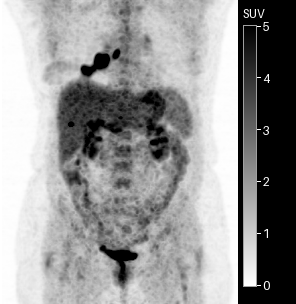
MIP of an FDG PET scan, anterior view, shoulders to thighs, in inverted gray scale.
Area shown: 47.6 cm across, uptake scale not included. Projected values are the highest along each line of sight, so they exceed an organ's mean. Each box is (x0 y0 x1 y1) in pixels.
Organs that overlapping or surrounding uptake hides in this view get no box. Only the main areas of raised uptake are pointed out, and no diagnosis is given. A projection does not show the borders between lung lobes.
Liver (56 78 164 163): projected value about SUV 3.6. The spleen is at (139 84 194 142), projected value about SUV 2.5. Right kidney (77 111 110 162): peak over SUV 5, where the scale ends. Left kidney (140 116 174 162): peak over SUV 5, where the scale ends. Urinary bladder (98 245 139 264): peak over SUV 5, where the scale ends.
An area of increased uptake lies in the chest, right of the midline, covering (79 53 109 76); peak over SUV 5, where the scale ends. Focal uptake in the chest, near the midline, at (111 48 120 58): peak over SUV 5, where the scale ends.
Further increased uptake at (116 260 125 275), (67 121 74 127) and (119 274 123 280) (brightest of these: peak over SUV 5, where the scale ends) lies outside the named organs, though on this projection it may overlap them.